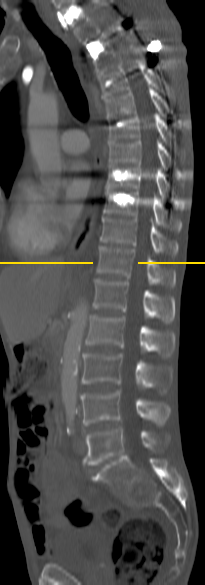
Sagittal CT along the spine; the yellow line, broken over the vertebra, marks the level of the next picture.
The line runs through the body of T12.
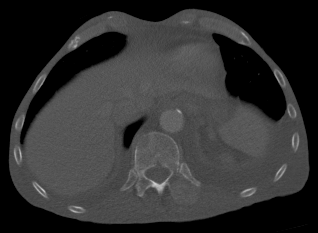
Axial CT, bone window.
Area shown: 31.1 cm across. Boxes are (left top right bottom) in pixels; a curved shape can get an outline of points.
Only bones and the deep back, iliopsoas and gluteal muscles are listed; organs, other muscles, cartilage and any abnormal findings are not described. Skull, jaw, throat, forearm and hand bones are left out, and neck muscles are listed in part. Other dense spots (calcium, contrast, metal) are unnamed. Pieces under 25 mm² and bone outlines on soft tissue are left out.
On this slice:
- T12: (134 132 179 196)
- Left paraspinal muscles: (168 183 228 216)
- Right paraspinal muscles: (101 194 155 216)
- Right ribs: (69 36 79 48) and (32 76 45 93) and (15 114 23 130) and (14 146 20 164) and (122 171 136 189) and (32 182 48 198) and (69 206 85 212)
- Left ribs: (236 31 250 44) and (274 69 285 87) and (288 105 296 118) and (292 132 297 152) and (180 163 199 185) and (274 165 285 181) and (240 188 254 196)